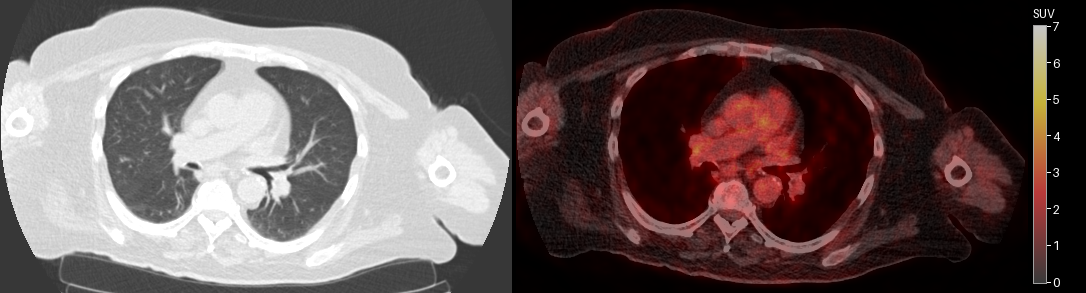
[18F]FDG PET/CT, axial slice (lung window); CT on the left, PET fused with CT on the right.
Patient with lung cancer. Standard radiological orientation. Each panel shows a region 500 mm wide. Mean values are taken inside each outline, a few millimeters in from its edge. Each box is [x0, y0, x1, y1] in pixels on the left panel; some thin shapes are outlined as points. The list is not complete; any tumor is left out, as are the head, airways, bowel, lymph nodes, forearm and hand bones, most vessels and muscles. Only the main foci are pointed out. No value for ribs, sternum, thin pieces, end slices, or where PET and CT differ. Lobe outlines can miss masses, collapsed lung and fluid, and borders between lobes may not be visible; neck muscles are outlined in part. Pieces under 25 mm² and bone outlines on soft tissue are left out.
The slice passes through the chest.
Left lower lobe, [248, 186, 336, 240], SUVmean 0.6. The right lower lobe is at [121, 166, 199, 223], SUVmean 0.8. The left upper lobe is at [255, 66, 356, 197], SUVmean 0.6. Right upper lobe [103, 55, 220, 197]: SUVmean 0.5. Aorta, [206, 93, 239, 126] and [237, 176, 263, 202], SUVmean 2.3. Pulmonary artery outline 251,93 262,95 270,103 270,114 257,131 222,154 205,159 178,159 178,147 184,143 236,126 241,117 241,100 and [280, 183, 287, 191]: SUVmean 2.3. Left deep back muscles, [217, 233, 251, 259], SUVmean 0.7. Right deep back muscles, [175, 229, 205, 249], SUVmean 0.8. The left humerus is at [428, 156, 455, 186], SUVmean 0.9. Right humerus [6, 107, 33, 135]: SUVmean 1.0. Left scapula [307, 245, 339, 265]: SUVmean 1.0. Right scapula: [108, 228, 124, 242]. The sternum is at [222, 44, 257, 59]. Vertebrae (parts of three levels), [198, 181, 234, 212] and [198, 215, 213, 225] and [198, 218, 231, 242] and [217, 218, 230, 223] and [208, 244, 213, 251], SUVmean 1.8. The right ribs are at [166, 49, 182, 55] and [111, 69, 130, 86] and [95, 98, 105, 117] and [94, 133, 102, 160] and outline 107,193 111,193 132,217 144,223 175,221 188,213 194,202 198,213 174,236 140,231 121,220. Left ribs at [299, 61, 307, 69] and [340, 86, 357, 111] and [358, 135, 367, 157] and [341, 176, 356, 206] and outline 237,207 240,218 252,231 274,243 290,243 318,230 320,232 316,239 294,251 272,251 252,245 231,216.